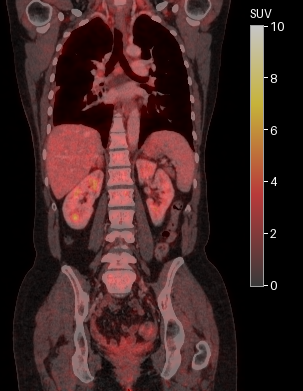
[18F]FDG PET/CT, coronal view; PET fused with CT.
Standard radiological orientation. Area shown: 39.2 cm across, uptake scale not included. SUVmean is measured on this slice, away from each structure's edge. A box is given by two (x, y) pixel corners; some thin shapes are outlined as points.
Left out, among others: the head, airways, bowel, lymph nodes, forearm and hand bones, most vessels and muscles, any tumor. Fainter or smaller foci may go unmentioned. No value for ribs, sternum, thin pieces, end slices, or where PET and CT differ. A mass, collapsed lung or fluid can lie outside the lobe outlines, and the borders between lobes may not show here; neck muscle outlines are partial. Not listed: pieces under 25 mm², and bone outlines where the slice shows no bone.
The plane lies in the middle of the trunk.
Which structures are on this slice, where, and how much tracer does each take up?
| Structure | Location | Uptake |
|---|---|---|
| right adrenal gland | (92, 155)-(103, 167) | - |
| urinary bladder | (138, 347)-(145, 350) | - |
| left kidney | (135, 159)-(173, 225) and (144, 187)-(150, 193) | SUVmean 3.0, similar to the liver |
| right kidney | (62, 170)-(103, 229) | SUVmean 3.2, above the liver |
| liver | (45, 124)-(101, 199) | SUVmean 2.7 |
| left lower lobe | (138, 87)-(193, 149) | SUVmean 0.7, well below the liver |
| right lower lobe | (53, 86)-(112, 146) | SUVmean 0.7, well below the liver |
| right middle lobe | (57, 79)-(92, 88) | - |
| left upper lobe | (133, 14)-(187, 90) | SUVmean 0.6, well below the liver |
| right upper lobe | (55, 23)-(112, 81) | SUVmean 0.6, well below the liver |
| pancreas | (165, 168)-(173, 175) | - |
| spleen | (149, 130)-(193, 192) | SUVmean 2.2, below the liver |
| stomach | (144, 140)-(162, 157) | SUVmean 2.5, similar to the liver |
| left atrium | (109, 86)-(132, 98) | - |
| aorta | (127, 108)-(139, 147) and (126, 44)-(140, 56) | SUVmean 1.9, below the liver |
| left iliac vein | (139, 282)-(146, 291) | - |
| pulmonary artery | (132, 59)-(146, 75) and (94, 76)-(108, 83) | SUVmean 2.2, below the liver |
| left gluteus maximus | (208, 315)-(214, 332) | - |
| right gluteus maximus | (34, 304)-(56, 390) | SUVmean 0.8 |
| left gluteus medius | (173, 265)-(211, 339) | SUVmean 0.8 |
| right gluteus medius | (49, 272)-(72, 330) | SUVmean 0.7 |
| left gluteus minimus | outline (175, 308) (179, 310) (179, 312) (190, 323) (195, 336) (191, 337) (188, 334) (184, 325) (180, 321) | - |
| left psoas | (135, 189)-(151, 259) | SUVmean 0.8 |
| left iliacus | (156, 265)-(167, 290) | - |
| right psoas | (90, 190)-(105, 249) | SUVmean 0.7 |
| right iliacus | (74, 269)-(84, 285) | - |
| left ilium, acetabulum and ischium | (157, 256)-(183, 379) | SUVmean 1.0 |
| right ilium and ischium | outline (63, 265) (70, 267) (81, 289) (86, 293) (87, 312) (82, 321) (82, 327) (87, 346) (87, 369) (92, 376) (92, 379) (87, 382) (82, 381) (74, 373) (73, 363) (71, 362) (71, 357) (76, 352) (76, 345) (74, 344) (76, 297) (69, 278) (62, 271) | SUVmean 1.0 |
| sacrum | (102, 270)-(134, 295) | SUVmean 2.3 |
| left clavicle | (156, 1)-(166, 10) | - |
| right clavicle | (72, 9)-(80, 15) | - |
| left femur | (192, 340)-(209, 369) | SUVmean 0.4 |
| left humerus | (184, 0)-(210, 19) | SUVmean 0.3 |
| right humerus | (26, 0)-(51, 25) | SUVmean 0.3 |
| left scapula | (186, 16)-(199, 25) and (172, 4)-(177, 12) | - |
| right scapula | (36, 21)-(49, 32) and (58, 13)-(62, 19) | - |
| vertebrae (parts of 9 levels) | (114, 0)-(125, 4) and (110, 118)-(123, 131) and (109, 133)-(126, 147) and (108, 151)-(129, 165) and (107, 168)-(132, 184) and (108, 189)-(134, 205) and (109, 210)-(134, 227) and (105, 231)-(134, 242) and (121, 245)-(126, 247) and (101, 253)-(136, 267) | SUVmean 2.7 |
| right ribs | (79, 19)-(87, 25) and (63, 32)-(68, 36) and (55, 44)-(61, 49) and (53, 58)-(56, 64) and (50, 74)-(53, 80) and (48, 91)-(52, 98) and (47, 106)-(51, 114) and (46, 124)-(49, 133) and (43, 149)-(45, 158) and (44, 177)-(47, 184) and (52, 202)-(56, 209) | - |
| left ribs | (151, 16)-(160, 21) and (169, 30)-(176, 34) and (180, 44)-(183, 51) and (184, 61)-(187, 66) and (187, 76)-(191, 84) and (190, 95)-(193, 102) and (191, 111)-(193, 118) and (192, 131)-(195, 139) and (194, 153)-(197, 162) and (194, 179)-(195, 186) and (185, 205)-(189, 210) | - |
On PET there is increased uptake at (153, 208)-(156, 210), in or next to the left kidney (peak SUV 4.2 in this picture). Increased uptake in or close to the right kidney lies at (71, 213)-(78, 220), (74, 188)-(79, 196) and (89, 178)-(97, 189); brightest of these: peak SUV 5.5 in this picture.